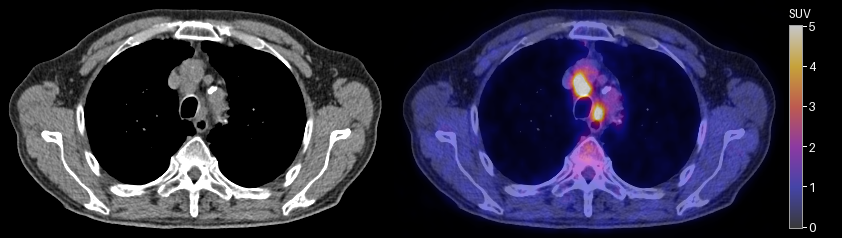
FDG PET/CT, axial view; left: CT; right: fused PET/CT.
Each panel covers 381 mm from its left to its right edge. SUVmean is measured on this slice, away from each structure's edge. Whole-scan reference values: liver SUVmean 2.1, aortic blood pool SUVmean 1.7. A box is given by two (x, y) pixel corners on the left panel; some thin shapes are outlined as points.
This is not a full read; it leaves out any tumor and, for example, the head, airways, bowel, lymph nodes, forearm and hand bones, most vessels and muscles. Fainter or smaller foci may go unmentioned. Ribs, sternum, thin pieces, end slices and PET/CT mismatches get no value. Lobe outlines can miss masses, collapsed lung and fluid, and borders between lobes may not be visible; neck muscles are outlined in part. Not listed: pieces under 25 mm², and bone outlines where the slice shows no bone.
The slice passes through the chest.
[{"structure": "lower lobe of the left lung", "location": "(214, 152)-(280, 186)", "uptake": "mean SUV 0.4, well below the liver"}, {"structure": "upper lobe of the left lung", "location": "(203, 43)-(305, 171)", "uptake": "mean SUV 0.4, well below the liver"}, {"structure": "upper lobe of the right lung", "location": "(84, 40)-(194, 183)", "uptake": "mean SUV 0.3, well below the liver"}, {"structure": "left paraspinal muscles", "location": "(200, 192)-(228, 213)", "uptake": "mean SUV 0.7"}, {"structure": "right paraspinal muscles", "location": "(158, 191)-(188, 211)", "uptake": "mean SUV 1.0"}, {"structure": "left scapula", "location": "outline (344, 129) (349, 130) (348, 136) (334, 142) (325, 169) (305, 193) (313, 201) (284, 213) (283, 206) (323, 168) (331, 133)", "uptake": "mean SUV 0.9"}, {"structure": "right scapula", "location": "outline (43, 131) (58, 132) (61, 135) (63, 158) (67, 166) (108, 209) (107, 212) (86, 206) (90, 200) (88, 192) (64, 166) (60, 147) (45, 140)", "uptake": "mean SUV 0.9"}, {"structure": "sternum", "location": "(175, 21)-(221, 40)"}, {"structure": "vertebrae (parts of two levels)", "location": "(177, 137)-(211, 168) and outline (181, 166) (188, 167) (186, 176) (192, 184) (200, 179) (201, 169) (206, 169) (225, 187) (230, 197) (226, 199) (205, 186) (183, 186) (161, 196) (158, 189) (176, 177) and (191, 189)-(197, 216)", "uptake": "mean SUV 1.7"}, {"structure": "right ribs", "location": "(107, 37)-(137, 62) and (77, 106)-(83, 134) and (86, 152)-(99, 176) and outline (172, 158) (177, 162) (177, 169) (160, 185) (151, 185) (143, 193) (130, 196) (121, 196) (111, 190) (112, 186) (120, 184) (141, 186) (151, 183) (166, 172)"}, {"structure": "left ribs", "location": "outline (246, 37) (259, 37) (267, 46) (271, 47) (280, 57) (287, 61) (290, 68) (274, 54) (255, 48) (253, 43) (246, 43) and (303, 120)-(311, 151) and outline (214, 162) (220, 173) (233, 184) (249, 189) (262, 189) (269, 195) (264, 198) (234, 195) (213, 175) (211, 167) and (284, 166)-(299, 185)"}]
A focus of increased uptake lies in the chest, near the midline, at (178, 70)-(198, 97); peak above the display maximum of SUV 5. Focal uptake in the chest, near the midline, at (197, 102)-(210, 122): peak above the display maximum of SUV 5.